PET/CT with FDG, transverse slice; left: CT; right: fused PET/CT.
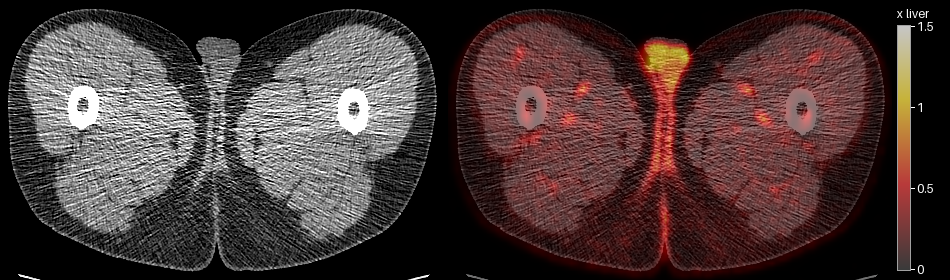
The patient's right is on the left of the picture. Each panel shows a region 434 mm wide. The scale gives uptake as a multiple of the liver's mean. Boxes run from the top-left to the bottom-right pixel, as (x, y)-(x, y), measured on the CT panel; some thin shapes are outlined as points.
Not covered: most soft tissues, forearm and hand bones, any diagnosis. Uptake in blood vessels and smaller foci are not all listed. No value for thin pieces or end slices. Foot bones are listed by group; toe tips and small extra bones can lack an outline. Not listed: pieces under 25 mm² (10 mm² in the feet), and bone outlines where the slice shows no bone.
Thigh level.
[{"structure": "left gluteus maximus", "location": "(308, 170)-(367, 233)", "uptake": "mean uptake 0.2 times the liver's"}, {"structure": "right gluteus maximus", "location": "(65, 170)-(127, 225)", "uptake": "mean uptake 0.2 times the liver's"}, {"structure": "left femur", "location": "(337, 88)-(368, 134)", "uptake": "mean uptake 0.2 times the liver's"}, {"structure": "right femur", "location": "(67, 85)-(99, 128)", "uptake": "mean uptake 0.2 times the liver's"}]